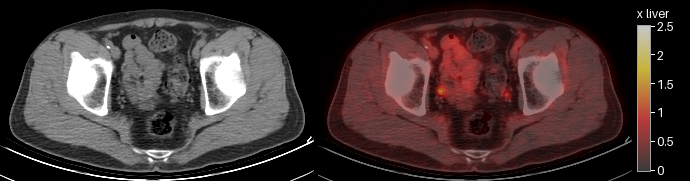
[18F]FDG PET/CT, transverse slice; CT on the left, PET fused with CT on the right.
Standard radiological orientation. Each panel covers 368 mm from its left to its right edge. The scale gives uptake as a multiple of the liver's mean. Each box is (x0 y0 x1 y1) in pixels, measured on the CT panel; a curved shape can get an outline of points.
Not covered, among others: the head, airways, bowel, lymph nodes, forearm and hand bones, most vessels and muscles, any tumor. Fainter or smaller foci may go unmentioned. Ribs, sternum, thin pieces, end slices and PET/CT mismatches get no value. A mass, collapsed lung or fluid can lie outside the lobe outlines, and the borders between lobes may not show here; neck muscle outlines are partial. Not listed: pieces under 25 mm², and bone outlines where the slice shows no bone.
Pelvic level.
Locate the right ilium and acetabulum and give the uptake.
At (67 52 111 115); mean uptake 0.3 times the liver's.
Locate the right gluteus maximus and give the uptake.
Outline 30,99 47,111 77,118 107,130 133,153 134,159 123,161 105,152 59,140 40,131 27,119 26,109; mean uptake 0.3 times the liver's.
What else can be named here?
Right gluteus medius: (30 55 57 111); mean uptake 0.3 times the liver's
Right gluteus minimus: outline 55,53 59,58 67,90 78,105 62,98 54,85 51,66; mean uptake 0.4 times the liver's
Left gluteus minimus: (238 49 259 104); mean uptake 0.4 times the liver's
Left gluteus medius: (254 49 282 108); mean uptake 0.3 times the liver's
Right external iliac or femoral vein: (110 47 119 58)
Left ilium and acetabulum: (200 53 245 114); mean uptake 0.2 times the liver's
Left external iliac or femoral artery: (197 39 205 46)
Left external iliac or femoral vein: (192 46 199 58)
Coccyx or lowest sacrum: (134 149 172 161)
Left iliopsoas: (202 31 245 54); mean uptake 0.3 times the liver's
Left gluteus maximus: outline 282,97 285,112 275,128 245,140 222,145 200,156 181,156 210,128 265,107; mean uptake 0.3 times the liver's
Right iliopsoas: (65 33 107 58); mean uptake 0.4 times the liver's
Right external iliac or femoral artery: (105 41 112 48)